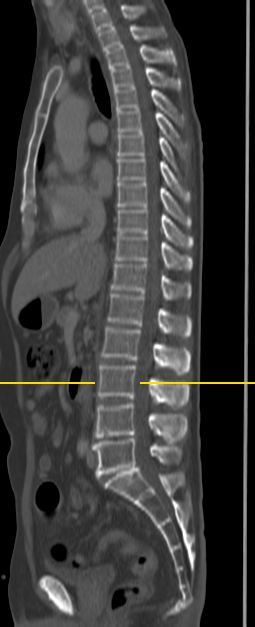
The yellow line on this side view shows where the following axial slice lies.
The line runs through the body of L3.
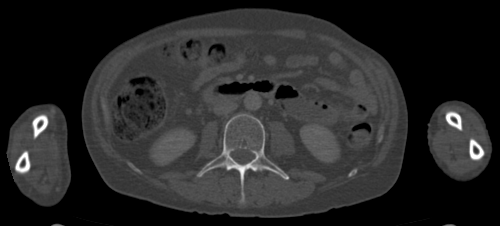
Transverse CT slice, bone window.
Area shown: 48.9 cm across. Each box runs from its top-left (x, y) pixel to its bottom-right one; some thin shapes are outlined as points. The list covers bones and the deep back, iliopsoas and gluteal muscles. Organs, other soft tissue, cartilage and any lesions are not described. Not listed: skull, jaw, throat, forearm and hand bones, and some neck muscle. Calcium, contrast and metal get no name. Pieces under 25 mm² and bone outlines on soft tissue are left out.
On this slice:
- L3 vertebra: outline (240, 114) (251, 115) (260, 121) (265, 132) (263, 156) (288, 177) (284, 179) (267, 168) (248, 168) (243, 172) (243, 202) (240, 202) (240, 172) (236, 168) (228, 170) (225, 165) (214, 166) (198, 176) (206, 164) (220, 156) (224, 126)
- Left deep back muscles: (246, 174) to (310, 205)
- Right deep back muscles: (174, 172) to (237, 202)
- Left psoas: (269, 123) to (293, 156)
- Right psoas: (200, 123) to (216, 154)
- Right rib: (127, 161) to (136, 170)
- Left rib: (348, 168) to (356, 176)